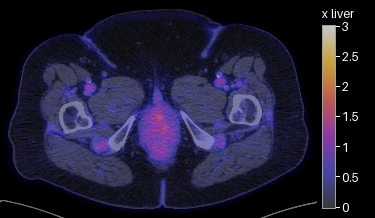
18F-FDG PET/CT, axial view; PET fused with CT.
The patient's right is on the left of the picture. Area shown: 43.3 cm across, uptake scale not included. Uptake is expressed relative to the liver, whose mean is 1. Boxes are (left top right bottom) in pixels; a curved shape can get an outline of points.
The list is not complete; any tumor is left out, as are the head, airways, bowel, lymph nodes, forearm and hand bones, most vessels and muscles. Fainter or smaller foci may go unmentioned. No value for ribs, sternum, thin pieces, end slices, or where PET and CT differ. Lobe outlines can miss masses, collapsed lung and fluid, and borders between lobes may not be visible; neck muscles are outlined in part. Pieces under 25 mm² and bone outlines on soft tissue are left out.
Pelvic level.
| Structure | Location | Uptake |
|---|---|---|
| left gluteus maximus | (195 129 271 186) | about 0.2 x liver |
| right gluteus maximus | (47 136 130 184) | about 0.2 x liver |
| left ischiopubic ramus and ischium | outline 181,111 212,137 213,141 208,148 194,142 181,116 | about 0.4 x liver |
| right ischiopubic ramus and ischium | outline 132,115 134,119 123,144 118,150 113,150 109,143 112,135 | about 0.3 x liver |
| left femur | (229 94 261 125) | about 0.3 x liver |
| right femur | (59 101 91 133) | about 0.3 x liver |